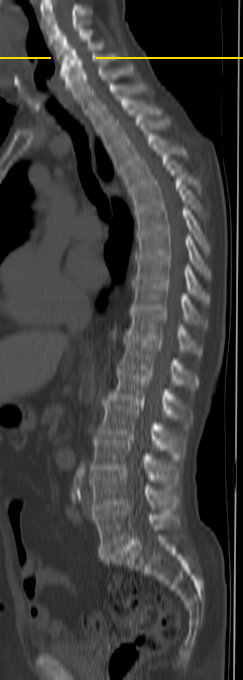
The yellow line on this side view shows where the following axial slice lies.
The slice is at C5.
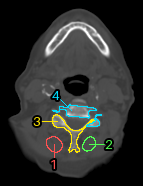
CT, axial slice, bone window.
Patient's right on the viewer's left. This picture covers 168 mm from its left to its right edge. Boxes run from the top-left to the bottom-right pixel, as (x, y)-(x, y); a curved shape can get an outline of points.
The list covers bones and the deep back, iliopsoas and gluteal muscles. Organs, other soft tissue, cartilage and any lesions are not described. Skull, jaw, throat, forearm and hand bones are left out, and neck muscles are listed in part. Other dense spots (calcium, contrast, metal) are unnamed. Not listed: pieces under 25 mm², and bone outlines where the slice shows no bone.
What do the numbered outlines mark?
1: right deep back muscles (part)
2: left deep back muscles (part)
3: C6 vertebra
4: C5 vertebra
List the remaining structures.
Part of C4: (73, 99)-(83, 102)